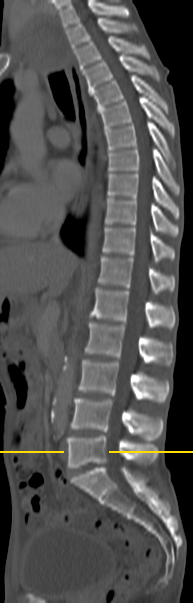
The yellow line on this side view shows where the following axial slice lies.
The line runs through the body of L5.
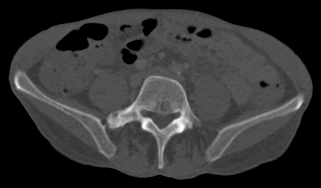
Axial CT, bone window.
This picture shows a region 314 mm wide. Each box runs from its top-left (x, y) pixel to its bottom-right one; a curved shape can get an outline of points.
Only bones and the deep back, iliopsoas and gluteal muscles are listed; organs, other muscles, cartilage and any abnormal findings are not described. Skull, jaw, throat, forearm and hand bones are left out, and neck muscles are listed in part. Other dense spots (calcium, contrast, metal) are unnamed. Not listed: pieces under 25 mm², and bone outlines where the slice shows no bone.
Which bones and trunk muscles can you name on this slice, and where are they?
[{"structure": "L5 vertebra", "location": "outline (151, 75) (176, 80) (200, 123) (191, 125) (186, 122) (180, 133) (168, 138) (163, 146) (163, 165) (160, 168) (154, 135) (141, 128) (139, 119) (127, 120) (121, 125) (124, 114) (118, 111) (128, 108) (137, 99) (144, 80)"}, {"structure": "left ilium", "location": "outline (300, 92) (303, 92) (303, 100) (299, 108) (246, 128) (231, 140) (219, 157) (207, 161) (207, 148) (221, 128) (277, 108)"}, {"structure": "right ilium", "location": "outline (17, 69) (25, 72) (47, 97) (99, 118) (106, 136) (116, 146) (113, 156) (101, 153) (91, 132) (79, 120) (18, 90) (14, 82)"}, {"structure": "sacrum", "location": "(109, 112) to (123, 128)"}, {"structure": "left deep back muscles", "location": "(167, 142) to (202, 174)"}, {"structure": "right deep back muscles", "location": "(117, 132) to (156, 173)"}, {"structure": "left gluteus medius", "location": "(227, 117) to (288, 153)"}, {"structure": "right gluteus medius", "location": "outline (37, 101) (76, 120) (93, 138) (93, 147) (84, 144) (76, 134) (47, 116) (37, 107)"}, {"structure": "left psoas", "location": "(194, 77) to (228, 116)"}, {"structure": "left iliacus", "location": "(232, 112) to (250, 122)"}, {"structure": "right psoas", "location": "(89, 74) to (128, 108)"}, {"structure": "right iliacus", "location": "(61, 98) to (90, 110)"}]